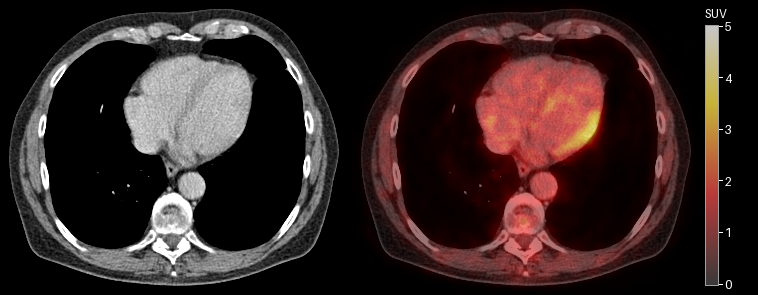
FDG PET/CT, axial view; CT on the left, PET fused with CT on the right.
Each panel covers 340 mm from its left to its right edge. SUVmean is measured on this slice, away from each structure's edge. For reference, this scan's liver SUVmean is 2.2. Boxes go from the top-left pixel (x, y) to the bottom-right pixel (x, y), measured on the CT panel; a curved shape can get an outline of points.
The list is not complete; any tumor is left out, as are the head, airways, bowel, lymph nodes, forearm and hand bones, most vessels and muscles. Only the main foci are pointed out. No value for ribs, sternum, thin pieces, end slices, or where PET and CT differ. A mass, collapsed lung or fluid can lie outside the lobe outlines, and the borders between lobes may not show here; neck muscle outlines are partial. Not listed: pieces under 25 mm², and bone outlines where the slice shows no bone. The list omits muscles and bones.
Thoracic level.
Outlined structures:
Lower lobe of the left lung: (194, 72) to (304, 248); mean SUV 0.2, well below the liver
Lower lobe of the right lung: (45, 87) to (166, 246); mean SUV 0.2, well below the liver
Middle lobe of the right lung: (54, 41) to (153, 103); mean SUV 0.3, well below the liver
Upper lobe of the left lung: (204, 36) to (289, 80); mean SUV 0.2, well below the liver
Heart muscle: outline (225, 63) (244, 64) (253, 73) (255, 106) (246, 132) (235, 145) (216, 155) (202, 155) (199, 150) (224, 140) (239, 125) (248, 102) (247, 76) (238, 69) (220, 72) (201, 102) (187, 116) (181, 134) (177, 132) (174, 120) (196, 84); mean SUV 2.1, similar to the liver
Left atrium: (177, 136) to (195, 154)
Right atrium: (122, 92) to (173, 152); mean SUV 1.7, below the liver
Left ventricle: (182, 70) to (247, 151); mean SUV 1.8, below the liver
Right ventricle: (142, 55) to (223, 120); mean SUV 1.4, below the liver
Aorta: (177, 172) to (206, 199); mean SUV 1.6, below the liver
IVC: (134, 143) to (146, 152)